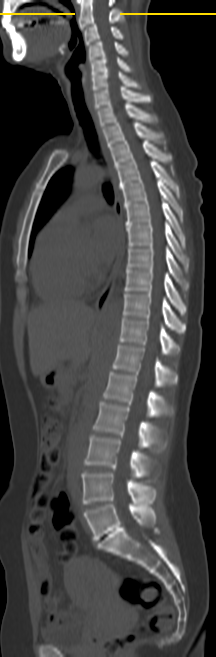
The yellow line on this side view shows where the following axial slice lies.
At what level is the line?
Level: C2.
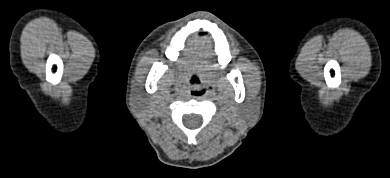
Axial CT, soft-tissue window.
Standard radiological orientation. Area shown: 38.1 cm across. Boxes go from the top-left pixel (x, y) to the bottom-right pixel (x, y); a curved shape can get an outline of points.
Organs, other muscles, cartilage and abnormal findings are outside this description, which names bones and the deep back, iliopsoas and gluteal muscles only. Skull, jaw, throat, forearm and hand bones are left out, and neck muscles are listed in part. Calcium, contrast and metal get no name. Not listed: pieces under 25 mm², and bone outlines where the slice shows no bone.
[{"structure": "C2 vertebra", "location": "outline (190, 99) (198, 103) (209, 101) (214, 106) (214, 112) (206, 123) (200, 112) (183, 112) (180, 116) (180, 123) (186, 129) (199, 129) (194, 135) (194, 143) (189, 142) (189, 136) (175, 122) (174, 110) (170, 108) (172, 103) (188, 103)"}, {"structure": "left humerus", "location": "(324, 59) to (340, 86)"}, {"structure": "right humerus", "location": "(46, 53) to (62, 83)"}]